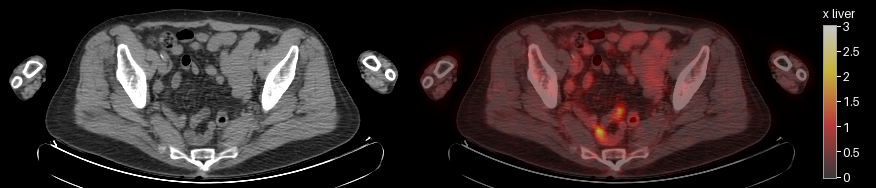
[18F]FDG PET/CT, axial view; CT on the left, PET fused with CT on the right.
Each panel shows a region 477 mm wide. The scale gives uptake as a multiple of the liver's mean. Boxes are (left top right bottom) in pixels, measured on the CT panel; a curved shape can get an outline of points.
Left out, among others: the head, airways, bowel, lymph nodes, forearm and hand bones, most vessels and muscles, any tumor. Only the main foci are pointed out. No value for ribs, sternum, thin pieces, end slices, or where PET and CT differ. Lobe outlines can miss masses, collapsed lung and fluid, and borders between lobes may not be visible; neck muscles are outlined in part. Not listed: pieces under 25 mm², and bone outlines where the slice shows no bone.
Pelvis.
Left external iliac artery: (252 50 257 56). Right external iliac artery at (161 53 167 61). The left external iliac vein is at (249 59 254 69). Right external iliac vein at (158 63 167 74). Left gluteus maximus outline 330,106 333,109 334,122 326,131 281,143 248,158 239,156 244,148 270,128: mean uptake 0.2 times the liver's. The right gluteus maximus is at outline 80,93 98,108 144,131 168,155 169,161 159,160 130,143 81,124 76,114, mean uptake 0.3 times the liver's. Left gluteus medius, (272 48 331 120), mean uptake 0.3 times the liver's. Right gluteus medius, (80 48 111 106) and (125 112 133 118), mean uptake 0.3 times the liver's. Left gluteus minimus at outline 303,47 308,50 304,77 299,88 284,100 284,95 296,78 300,50. Right gluteus minimus outline 106,43 112,47 114,74 128,101 113,90 106,76 101,55: mean uptake 0.3 times the liver's. The left iliopsoas is at (254 32 297 74), mean uptake 0.3 times the liver's. Right iliopsoas, (118 32 158 75), mean uptake 0.3 times the liver's. Left ilium, (262 46 298 109), mean uptake 0.4 times the liver's. Right ilium (117 45 145 107): mean uptake 0.5 times the liver's. Sacrum (170 147 236 170): mean uptake 0.4 times the liver's.